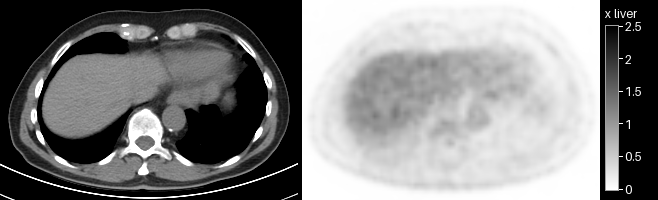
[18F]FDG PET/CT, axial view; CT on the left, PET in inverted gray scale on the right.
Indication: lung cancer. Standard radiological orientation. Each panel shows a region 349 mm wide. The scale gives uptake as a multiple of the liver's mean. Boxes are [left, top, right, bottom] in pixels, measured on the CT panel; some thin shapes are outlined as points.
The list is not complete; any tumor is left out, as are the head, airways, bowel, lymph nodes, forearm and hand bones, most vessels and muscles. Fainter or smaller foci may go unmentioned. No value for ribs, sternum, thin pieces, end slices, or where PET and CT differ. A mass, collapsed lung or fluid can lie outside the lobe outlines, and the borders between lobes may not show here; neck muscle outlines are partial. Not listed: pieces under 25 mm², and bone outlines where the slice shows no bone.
Level of the lung bases and upper abdomen.
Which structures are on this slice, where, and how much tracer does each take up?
[{"structure": "liver", "location": "[43, 55, 164, 135]", "uptake": "here 1.0 times the whole liver's mean"}, {"structure": "left lower lobe", "location": "[176, 65, 266, 162]", "uptake": "mean uptake 0.3 times the liver's"}, {"structure": "right lower lobe", "location": "outline 68,51 71,53 73,53 73,55 71,55 68,57 67,59 63,61 61,64 57,67 56,70 53,72 53,74 51,77 48,79 46,86 43,88 43,91 41,94 41,103 39,104 39,116 41,117 42,124 44,127 46,128 47,130 50,131 52,134 59,136 60,138 66,139 67,140 79,140 80,139 91,138 92,136 102,133 104,130 110,128 111,126 114,124 115,122 119,120 122,116 124,116 128,113 128,115 126,116 123,127 121,128 119,134 116,136 115,142 114,144 112,145 111,151 109,152 105,157 103,157 102,159 100,159 97,161 92,161 91,162 77,162 76,161 72,161 71,160 65,159 64,157 58,155 58,154 54,151 50,146 49,146 47,140 44,138 42,132 42,128 40,127 40,124 38,119 38,106 39,105 40,94 41,94 43,91 43,87 45,81 48,79 49,75 51,74 53,67 55,66 56,63 60,60 60,58", "uptake": "mean uptake 0.5 times the liver's"}, {"structure": "right middle lobe", "location": "[68, 33, 125, 54]", "uptake": "mean uptake 0.3 times the liver's"}, {"structure": "left upper lobe", "location": "[245, 55, 253, 64]"}, {"structure": "myocardium", "location": "[219, 69, 229, 79]"}, {"structure": "right ventricle", "location": "[169, 48, 228, 75]"}, {"structure": "aorta", "location": "[162, 106, 185, 130]", "uptake": "mean uptake 0.7 times the liver's"}, {"structure": "inferior vena cava", "location": "[131, 90, 152, 102]"}, {"structure": "left deep back muscles", "location": "[149, 158, 199, 179]", "uptake": "mean uptake 0.3 times the liver's"}, {"structure": "right deep back muscles", "location": "[97, 157, 139, 178]", "uptake": "mean uptake 0.3 times the liver's"}, {"structure": "sternum", "location": "[150, 35, 156, 41]"}, {"structure": "vertebrae (parts of two levels)", "location": "[120, 109, 170, 158] and [139, 164, 147, 174]", "uptake": "mean uptake 0.7 times the liver's"}, {"structure": "right ribs", "location": "[52, 43, 69, 64] and [35, 80, 42, 97] and [31, 109, 36, 123] and [36, 131, 43, 144] and [99, 152, 115, 164] and [55, 156, 73, 167]"}, {"structure": "left ribs", "location": "[239, 38, 255, 57] and [264, 73, 271, 88] and [266, 102, 270, 115] and [253, 128, 262, 140] and [173, 153, 192, 165] and [220, 156, 239, 166]"}]